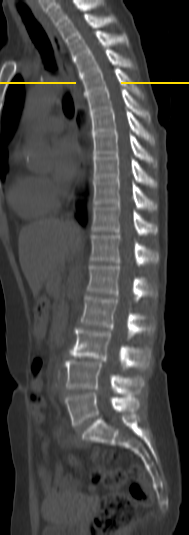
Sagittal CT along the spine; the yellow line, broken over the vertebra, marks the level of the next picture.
The slice is at T5.
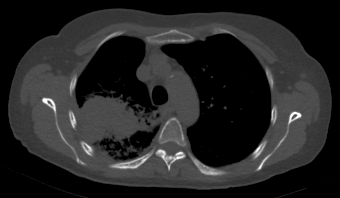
Transverse CT slice, bone window.
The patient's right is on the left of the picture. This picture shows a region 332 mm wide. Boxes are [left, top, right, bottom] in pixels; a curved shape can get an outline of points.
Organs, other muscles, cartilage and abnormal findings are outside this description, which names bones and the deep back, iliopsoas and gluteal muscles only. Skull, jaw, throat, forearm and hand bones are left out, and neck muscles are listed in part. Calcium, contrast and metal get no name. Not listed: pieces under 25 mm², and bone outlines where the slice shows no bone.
| Structure | Location |
|---|---|
| T5 | [159, 117, 184, 146] and [156, 151, 184, 168] |
| left rib 2 | [216, 29, 235, 36] |
| left rib 3 | [266, 70, 272, 89] |
| left rib 4 | [271, 108, 276, 124] |
| left rib 5 | [252, 143, 264, 159] |
| left rib 6 | [190, 156, 223, 174] |
| right rib 2 | [96, 32, 121, 49] |
| right rib 3 | [70, 78, 75, 95] |
| right rib 4 | [69, 112, 75, 129] |
| right rib 5 | [81, 143, 92, 156] |
| right rib 6 | [112, 149, 153, 168] |
| sternum | [148, 30, 193, 44] |
| left scapula | [257, 111, 301, 169] |
| right scapula | [42, 97, 83, 164] |
| left paraspinal muscles | [173, 161, 196, 177] |
| right paraspinal muscles | [143, 158, 165, 175] |